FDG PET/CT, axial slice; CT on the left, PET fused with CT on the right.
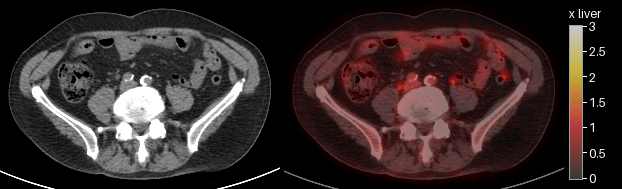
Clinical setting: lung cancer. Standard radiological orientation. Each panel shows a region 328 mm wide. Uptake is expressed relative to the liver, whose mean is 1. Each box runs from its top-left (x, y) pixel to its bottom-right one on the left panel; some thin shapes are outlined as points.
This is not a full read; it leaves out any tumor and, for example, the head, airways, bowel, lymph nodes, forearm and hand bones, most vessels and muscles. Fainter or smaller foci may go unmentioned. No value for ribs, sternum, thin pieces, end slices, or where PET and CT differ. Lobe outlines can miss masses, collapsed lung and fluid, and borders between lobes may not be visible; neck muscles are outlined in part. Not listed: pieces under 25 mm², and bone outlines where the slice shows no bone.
Level of the iliac crests.
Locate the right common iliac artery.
At (123, 73) to (132, 81).
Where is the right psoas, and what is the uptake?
At (89, 88) to (113, 120); mean uptake 0.3 times the liver's.
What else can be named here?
Right gluteus medius: outline (42, 107) (74, 129) (82, 139) (83, 146) (77, 145) (59, 130) (42, 113)
Right ilium: outline (35, 86) (54, 107) (92, 131) (97, 146) (94, 159) (88, 154) (86, 143) (80, 134) (33, 96) (32, 89); mean uptake 0.6 times the liver's
Vertebrae (parts of two levels): (114, 88) to (162, 115) and (150, 120) to (165, 135) and (99, 123) to (130, 139) and (151, 130) to (159, 137) and (123, 133) to (130, 139) and (138, 135) to (146, 161)
Left deep back muscles: (149, 141) to (185, 170); mean uptake 0.3 times the liver's
Left gluteus medius: (203, 112) to (229, 138)
Left psoas: (166, 86) to (191, 110); mean uptake 0.3 times the liver's
Right deep back muscles: (100, 142) to (136, 171); mean uptake 0.3 times the liver's
Left ilium: outline (242, 80) (241, 90) (234, 100) (205, 127) (198, 138) (196, 150) (191, 152) (188, 147) (188, 132); mean uptake 0.5 times the liver's
Right common iliac vein: (120, 80) to (128, 90)
Left common iliac vein: (129, 82) to (136, 86)
Left common iliac artery: (140, 76) to (151, 84)